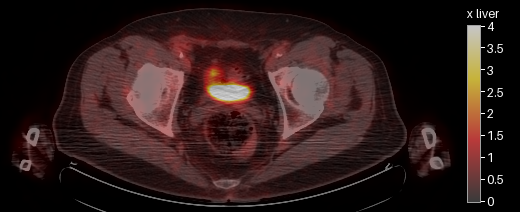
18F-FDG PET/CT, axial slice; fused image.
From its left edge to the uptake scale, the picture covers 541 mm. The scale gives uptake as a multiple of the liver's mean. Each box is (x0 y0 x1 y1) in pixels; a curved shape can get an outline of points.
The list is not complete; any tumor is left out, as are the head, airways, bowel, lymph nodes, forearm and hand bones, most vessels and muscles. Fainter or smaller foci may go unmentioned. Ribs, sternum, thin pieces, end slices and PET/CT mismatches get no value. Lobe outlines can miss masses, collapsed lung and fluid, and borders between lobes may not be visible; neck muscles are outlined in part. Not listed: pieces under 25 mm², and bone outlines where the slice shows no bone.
Pelvis.
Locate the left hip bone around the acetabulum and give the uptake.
At (269 67 323 138); mean uptake 0.5 times the liver's.
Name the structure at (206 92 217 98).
Urinary bladder.
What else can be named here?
Right gluteus minimus: (107 76 133 116); mean uptake 0.4 times the liver's
Left external iliac or femoral vein: (266 56 277 70)
Right external iliac or femoral vein: (180 58 189 72)
Left gluteus medius: (346 72 369 119); mean uptake 0.3 times the liver's
Coccyx or lowest sacrum: (215 180 238 188)
Left gluteus minimus: (330 66 349 112); mean uptake 0.4 times the liver's
Right external iliac or femoral artery: (172 48 182 57)
Right iliopsoas: (131 39 177 67); mean uptake 0.5 times the liver's
Left femur: (292 69 327 106); mean uptake 0.2 times the liver's
Left external iliac or femoral artery: (274 47 285 57)
Right gluteus medius: (80 61 108 116); mean uptake 0.4 times the liver's
Left iliopsoas: (280 40 327 65); mean uptake 0.4 times the liver's
Left gluteus maximus: outline 364,116 369,119 368,126 357,142 277,177 254,180 258,171 297,144 319,132; mean uptake 0.3 times the liver's
Right femur: (131 78 159 103)
Right gluteus maximus: outline 88,114 112,120 167,146 203,177 204,184 194,184 140,157 102,142 87,128; mean uptake 0.4 times the liver's
Right ilium and acetabulum: (129 64 182 135); mean uptake 0.5 times the liver's
On PET there is increased uptake at (207 82 250 102), in or next to the urinary bladder (peak above 4 times the liver's mean, the top of the scale).
There is increased uptake at (210 70 216 76) (peak uptake 2.6 times the liver's mean).